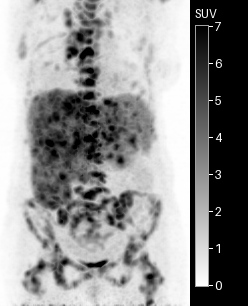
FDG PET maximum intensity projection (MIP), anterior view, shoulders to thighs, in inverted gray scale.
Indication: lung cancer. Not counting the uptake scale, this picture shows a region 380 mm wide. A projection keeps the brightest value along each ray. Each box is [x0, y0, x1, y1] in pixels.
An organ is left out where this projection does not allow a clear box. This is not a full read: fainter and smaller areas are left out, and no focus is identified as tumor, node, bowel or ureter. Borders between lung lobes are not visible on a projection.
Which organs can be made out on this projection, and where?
[{"structure": "right kidney", "location": "[37, 131, 75, 191]", "uptake": "peak SUV 6.5 in this picture"}, {"structure": "urinary bladder", "location": "[71, 240, 115, 271]", "uptake": "peak above SUV 7, the top of the scale"}]
There is a focus of increased uptake in the chest, near the midline (peak above SUV 7, the top of the scale), at [78, 46, 94, 66]. There is a focus of increased uptake over the spine (peak above SUV 7, the top of the scale), at [80, 186, 102, 200]. A focus of increased uptake lies over the spine, at [79, 66, 94, 74]; peak above SUV 7, the top of the scale. An area of increased uptake lies in the lower chest or upper abdomen, covering [34, 94, 101, 169]; peak above SUV 7, the top of the scale. A focus of increased uptake lies over the spine, at [79, 77, 95, 87]; peak above SUV 7, the top of the scale. Focal uptake over the left femur, at [145, 271, 157, 284]: peak above SUV 7, the top of the scale.
There is also increased uptake at [36, 180, 59, 208], [103, 99, 120, 124], [98, 119, 117, 146], [58, 171, 69, 185], [62, 185, 70, 199] and [76, 171, 86, 182] on this projection (brightest of these: peak above SUV 7, the top of the scale).